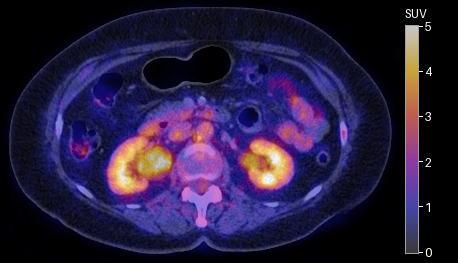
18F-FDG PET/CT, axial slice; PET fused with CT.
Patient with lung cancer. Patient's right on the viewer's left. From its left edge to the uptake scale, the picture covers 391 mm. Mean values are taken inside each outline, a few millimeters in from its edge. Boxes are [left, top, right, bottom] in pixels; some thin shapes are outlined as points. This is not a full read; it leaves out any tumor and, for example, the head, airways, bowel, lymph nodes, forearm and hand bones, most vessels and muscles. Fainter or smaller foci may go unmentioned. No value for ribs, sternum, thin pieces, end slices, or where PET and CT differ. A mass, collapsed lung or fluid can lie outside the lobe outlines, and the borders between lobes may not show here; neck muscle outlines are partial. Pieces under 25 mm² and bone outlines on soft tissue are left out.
Abdominal level.
| Structure | Location | Uptake |
|---|---|---|
| left kidney | [248, 140, 293, 188] | mean SUV 4.0 |
| right kidney | [108, 137, 148, 194] | mean SUV 3.7 |
| pancreas | [154, 101, 191, 122] | mean SUV 1.6 |
| stomach with its contents | [142, 45, 233, 90] | mean SUV 0.1 |
| aorta | [195, 121, 213, 140] | mean SUV 2.7 |
| IVC | [168, 121, 190, 139] | mean SUV 2.4 |
| left paraspinal muscles | [209, 198, 265, 231] | mean SUV 1.1 |
| right paraspinal muscles | [129, 202, 194, 231] | mean SUV 1.1 |
| left psoas muscle | [225, 166, 228, 177] | - |
| right psoas muscle | [171, 174, 174, 184] | - |
| vertebrae (parts of two levels) | [189, 145, 208, 150] and [212, 186, 221, 201] and [182, 188, 188, 197] and [188, 192, 214, 225] | - |
| right ribs | [55, 115, 61, 136] and [77, 186, 91, 197] and [128, 205, 139, 207] | - |
| left ribs | [340, 123, 347, 145] and [305, 186, 321, 201] and [265, 203, 276, 205] | - |